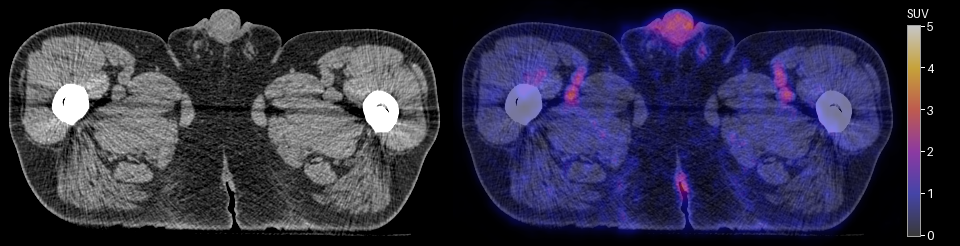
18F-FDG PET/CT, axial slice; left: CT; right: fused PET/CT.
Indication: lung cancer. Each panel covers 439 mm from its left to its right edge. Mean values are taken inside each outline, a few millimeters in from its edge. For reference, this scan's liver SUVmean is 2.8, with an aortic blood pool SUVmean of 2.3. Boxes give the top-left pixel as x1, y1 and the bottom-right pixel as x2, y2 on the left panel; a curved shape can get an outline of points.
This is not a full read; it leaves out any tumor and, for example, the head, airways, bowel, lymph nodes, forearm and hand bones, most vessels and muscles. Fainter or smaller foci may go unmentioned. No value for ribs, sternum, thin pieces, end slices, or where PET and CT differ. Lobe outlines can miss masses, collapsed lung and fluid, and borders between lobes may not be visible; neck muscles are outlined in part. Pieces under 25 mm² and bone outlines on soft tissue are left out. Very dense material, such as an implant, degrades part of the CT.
Level of the upper thighs, below the pelvic bones.
| Structure | Location | Uptake |
|---|---|---|
| left gluteus maximus | x1=330 y1=168 x2=369 y2=201 | SUVmean 0.6 |
| right gluteus maximus | x1=70 y1=148 x2=140 y2=204 | SUVmean 0.7 |
| left femur | x1=363 y1=89 x2=398 y2=132 | SUVmean 0.6 |
| right femur | x1=52 y1=83 x2=88 y2=124 | SUVmean 0.6 |